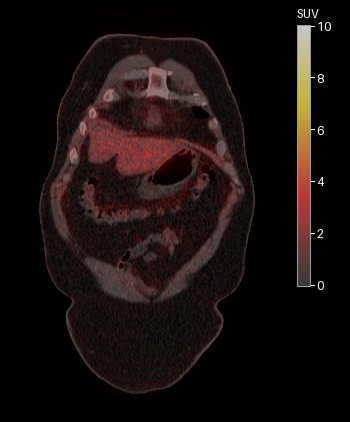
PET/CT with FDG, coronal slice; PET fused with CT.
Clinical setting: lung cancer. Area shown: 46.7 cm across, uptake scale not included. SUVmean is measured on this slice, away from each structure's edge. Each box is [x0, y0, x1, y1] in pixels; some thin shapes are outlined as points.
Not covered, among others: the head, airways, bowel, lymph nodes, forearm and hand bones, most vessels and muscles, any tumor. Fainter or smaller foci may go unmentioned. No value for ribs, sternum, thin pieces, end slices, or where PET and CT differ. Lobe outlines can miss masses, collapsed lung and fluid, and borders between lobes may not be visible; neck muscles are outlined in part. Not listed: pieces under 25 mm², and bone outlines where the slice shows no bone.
The plane lies in the front part of the trunk.
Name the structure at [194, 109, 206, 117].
Left upper lobe.
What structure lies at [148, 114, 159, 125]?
Right ventricle.
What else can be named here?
Sternum: [146, 66, 168, 98]
Liver: [89, 120, 184, 175]; SUVmean 2.0
Right ribs: [103, 90, 113, 100] and [89, 109, 95, 117] and [80, 122, 85, 134] and [70, 148, 76, 160]
Stomach: [138, 146, 198, 198]; SUVmean 0.6